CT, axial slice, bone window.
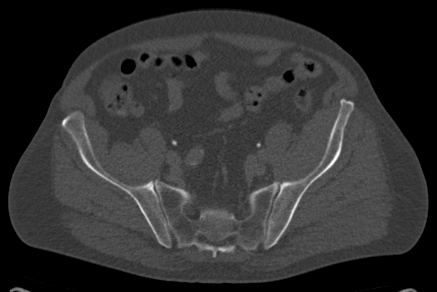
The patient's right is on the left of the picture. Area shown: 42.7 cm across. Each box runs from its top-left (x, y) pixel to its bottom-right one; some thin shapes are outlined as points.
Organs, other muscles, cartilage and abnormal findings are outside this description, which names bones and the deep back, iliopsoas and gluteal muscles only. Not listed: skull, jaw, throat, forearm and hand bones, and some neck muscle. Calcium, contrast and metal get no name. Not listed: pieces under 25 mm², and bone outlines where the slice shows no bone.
The slice passes through the pelvis.
| Structure | Location |
|---|---|
| left ilium | outline (342, 98) (352, 101) (353, 110) (344, 126) (338, 157) (329, 170) (307, 187) (286, 230) (272, 247) (265, 248) (268, 217) (277, 194) (277, 184) (306, 174) (324, 154) (328, 137) (339, 119) |
| right ilium | outline (76, 111) (84, 117) (85, 130) (95, 156) (106, 171) (134, 184) (151, 180) (155, 183) (153, 190) (166, 220) (169, 247) (157, 240) (130, 194) (94, 173) (83, 162) (76, 143) (62, 126) (63, 118) |
| sacrum | (156, 183) to (276, 256) |
| left deep back muscles | (227, 252) to (246, 260) |
| right deep back muscles | (182, 248) to (209, 262) |
| left gluteus maximus | (267, 203) to (386, 265) |
| right gluteus maximus | (62, 214) to (170, 267) |
| left gluteus medius | outline (368, 126) (375, 134) (383, 172) (381, 193) (297, 223) (297, 212) (350, 165) |
| right gluteus medius | (53, 149) to (142, 227) |
| left gluteus minimus | outline (353, 114) (363, 120) (363, 128) (349, 160) (335, 176) (314, 188) (314, 183) (339, 157) (345, 126) |
| right gluteus minimus | outline (63, 135) (67, 135) (72, 140) (82, 162) (101, 182) (90, 179) (77, 168) (66, 150) |
| left iliopsoas | (263, 103) to (338, 179) |
| right iliopsoas | (88, 123) to (164, 182) |